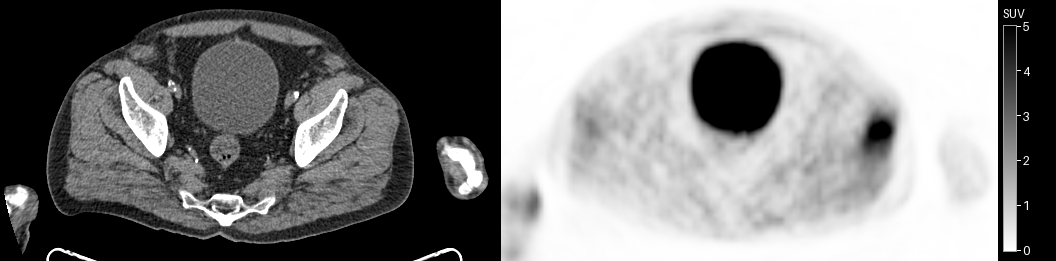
PET/CT with FDG, transverse slice; CT on the left, PET in inverted gray scale on the right.
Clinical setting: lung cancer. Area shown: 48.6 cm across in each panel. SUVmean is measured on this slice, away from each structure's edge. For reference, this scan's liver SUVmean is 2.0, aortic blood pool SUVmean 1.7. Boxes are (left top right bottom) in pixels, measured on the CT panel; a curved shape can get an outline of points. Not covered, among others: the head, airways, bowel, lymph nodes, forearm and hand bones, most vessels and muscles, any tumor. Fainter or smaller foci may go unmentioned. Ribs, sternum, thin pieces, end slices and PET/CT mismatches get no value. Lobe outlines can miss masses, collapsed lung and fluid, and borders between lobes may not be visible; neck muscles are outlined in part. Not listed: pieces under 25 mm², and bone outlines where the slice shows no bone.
Pelvic level.
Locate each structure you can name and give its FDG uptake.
| Structure | Location | Uptake |
|---|---|---|
| urinary bladder | (193 42 277 131) | peak above SUV 5, the top of the scale |
| left external iliac artery | (294 91 299 97) | - |
| right external iliac artery | (167 80 174 88) | - |
| left external iliac vein | (284 92 294 107) | - |
| right external iliac vein | (172 85 182 97) | - |
| left gluteus maximus | (266 183 380 228) | SUVmean 1.4 |
| right gluteus maximus | (67 160 183 221) | SUVmean 0.8 |
| left gluteus medius | (306 105 393 181) | SUVmean 1.9 outside the focus |
| right gluteus medius | (72 91 128 164) | SUVmean 1.6 |
| left gluteus minimus | outline 358,98 370,102 370,108 356,136 330,156 321,157 323,149 345,128 349,106 | SUVmean 1.1 |
| right gluteus minimus | outline 101,82 110,83 120,117 134,132 142,150 124,142 104,122 98,101 | SUVmean 1.2 |
| left iliopsoas | (295 74 354 119) | SUVmean 1.1 |
| right iliopsoas | (115 63 170 111) | SUVmean 1.0 |
| left ilium | (295 89 347 165) | SUVmean 1.1 |
| right ilium | (120 77 166 156) | SUVmean 1.1 |
| sacrum | (180 191 274 225) | SUVmean 0.8 |
A focus of increased uptake lies in the left gluteus medius, at (365 119 390 146); peak above SUV 5, the top of the scale.